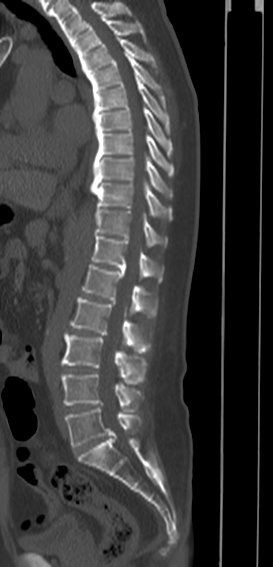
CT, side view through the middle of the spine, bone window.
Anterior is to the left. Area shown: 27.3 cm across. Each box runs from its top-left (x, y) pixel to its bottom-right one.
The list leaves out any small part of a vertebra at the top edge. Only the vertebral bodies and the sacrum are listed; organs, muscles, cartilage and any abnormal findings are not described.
Vertebral bodies, top to bottom:
- T1: (50, 0) to (73, 20) (cut by the top edge)
- T2: (62, 14) to (86, 38)
- T3: (74, 30) to (99, 53)
- T4: (87, 47) to (111, 70)
- T5: (93, 68) to (120, 88)
- T6: (99, 87) to (126, 109)
- T7: (98, 110) to (130, 128)
- T8: (100, 134) to (131, 154)
- T9: (100, 158) to (132, 179)
- T10: (96, 183) to (131, 205)
- T11: (96, 209) to (130, 234)
- T12: (93, 239) to (126, 266)
- L1: (84, 267) to (117, 297)
- L2: (74, 300) to (111, 332)
- L3: (64, 335) to (101, 366)
- L4: (63, 375) to (97, 404)
- L5: (67, 410) to (104, 444)
- Sacrum and coccyx: (78, 433) to (178, 554)